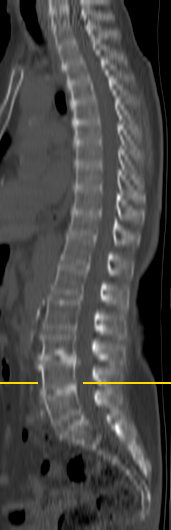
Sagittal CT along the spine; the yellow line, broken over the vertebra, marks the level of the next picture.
The line crosses the L4 vertebral body.
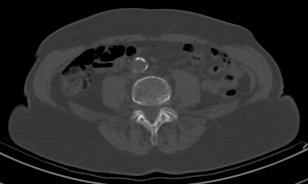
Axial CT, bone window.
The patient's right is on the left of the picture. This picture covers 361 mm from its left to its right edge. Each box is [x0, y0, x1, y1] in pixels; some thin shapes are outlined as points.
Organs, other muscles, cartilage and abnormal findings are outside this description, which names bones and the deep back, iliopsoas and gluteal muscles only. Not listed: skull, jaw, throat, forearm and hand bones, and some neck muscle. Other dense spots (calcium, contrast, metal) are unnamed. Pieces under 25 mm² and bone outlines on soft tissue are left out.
On this slice:
L4 vertebra: [132, 76, 170, 104] and outline 160,112 165,113 172,120 165,121 159,126 156,130 156,143 152,144 151,132 136,120 139,115 142,115 152,124
Part of L5: [161, 108, 176, 118] and [131, 111, 141, 119]
Left deep back muscles: [160, 120, 202, 151]
Right deep back muscles: [100, 121, 148, 152]
Left psoas: [174, 72, 198, 105]
Right psoas: [103, 76, 126, 108]